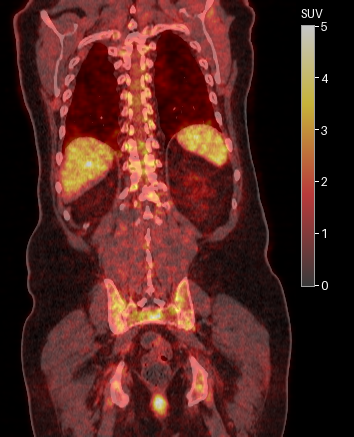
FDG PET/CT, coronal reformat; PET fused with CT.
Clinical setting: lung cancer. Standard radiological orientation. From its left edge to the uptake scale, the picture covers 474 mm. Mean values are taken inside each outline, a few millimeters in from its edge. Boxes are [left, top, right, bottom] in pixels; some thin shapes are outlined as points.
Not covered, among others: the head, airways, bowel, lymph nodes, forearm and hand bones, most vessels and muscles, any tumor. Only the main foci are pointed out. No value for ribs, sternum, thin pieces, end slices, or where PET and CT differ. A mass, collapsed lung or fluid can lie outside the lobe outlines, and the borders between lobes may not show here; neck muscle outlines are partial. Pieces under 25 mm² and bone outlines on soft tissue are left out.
The plane lies in the back part of the trunk.
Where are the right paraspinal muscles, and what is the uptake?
At [100, 206, 146, 295] and [108, 0, 128, 35]; mean SUV 1.2.
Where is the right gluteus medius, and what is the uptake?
At [89, 281, 107, 322]; mean SUV 1.0.
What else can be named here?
Right gluteus maximus: [44, 309, 95, 436]; mean SUV 0.7
Right iliac bone: [104, 278, 124, 333]; mean SUV 2.5
Liver: [60, 137, 111, 202]; mean SUV 3.0
Spleen: [176, 126, 225, 166]; mean SUV 3.1, similar to the liver
Sacrum: [123, 296, 179, 331]; mean SUV 2.7
Left gluteus medius: [190, 281, 207, 314]; mean SUV 0.8
Right ribs: outline 99,32 110,32 110,35 109,37 90,40 81,48 78,48 82,39 98,34 and [108, 47, 116, 55] and [70, 58, 78, 68] and [114, 60, 121, 68] and [65, 75, 73, 85] and [118, 75, 124, 83] and [63, 90, 70, 100] and [120, 90, 125, 98] and [121, 105, 127, 115] and [60, 107, 67, 117] and [121, 122, 127, 132] and [59, 126, 64, 138] and [122, 143, 127, 149] and [56, 152, 61, 164] and [123, 161, 127, 170] and [56, 182, 60, 192] and [119, 188, 127, 198] and [63, 210, 69, 218] and [84, 223, 88, 228]
Left ischium: [187, 356, 207, 406]; mean SUV 2.0
Left paraspinal muscles: [152, 208, 193, 299] and [135, 0, 153, 29]; mean SUV 1.1
Left ribs: [153, 24, 188, 33] and [190, 41, 199, 52] and [148, 43, 155, 50] and [146, 58, 152, 67] and [199, 60, 207, 68] and [145, 73, 150, 82] and [206, 75, 212, 85] and [145, 88, 150, 98] and [209, 92, 216, 104] and [147, 105, 152, 113] and [215, 113, 221, 125] and [149, 120, 154, 130] and [225, 139, 231, 151] and [152, 139, 157, 147] and [156, 159, 160, 166] and [235, 171, 238, 181] and [161, 184, 166, 190] and [232, 199, 236, 207]
Left iliac bone: [175, 278, 193, 329]; mean SUV 2.5
Left scapula: outline 206,0 213,0 210,7 205,11 203,25 213,45 219,82 216,82 214,78 216,66 211,45 203,31 203,24 199,18 190,20 184,12 181,10 179,12 179,9 183,8 190,17 194,17 203,10
Right ischium: [110, 362, 128, 406]; mean SUV 1.9
Lower lobe of the right lung: [63, 47, 118, 151]; mean SUV 1.1, well below the liver
Right scapula: outline 41,11 45,11 50,22 60,34 72,32 74,24 76,24 75,31 62,38 61,57 56,68 56,85 58,88 56,97 54,73 61,52 60,39 43,22; mean SUV 1.4
Lower lobe of the left lung: [154, 32, 217, 145]; mean SUV 1.0, well below the liver
Vertebrae (parts of 17 levels): [131, 6, 134, 12] and [129, 19, 136, 29] and [125, 24, 152, 46] and [112, 30, 119, 40] and [115, 45, 131, 59] and [137, 45, 148, 53] and [140, 56, 144, 68] and [122, 58, 130, 68] and [126, 75, 130, 85] and [141, 75, 144, 87] and [141, 92, 145, 104] and [128, 94, 130, 104] and [129, 109, 131, 119] and [143, 109, 145, 119] and [145, 124, 147, 132] and [129, 126, 132, 134] and [145, 137, 151, 151] and [128, 139, 136, 160] and [129, 156, 141, 183] and [145, 156, 155, 181] and [139, 176, 160, 202] and [129, 180, 136, 190] and [156, 195, 160, 205] and [133, 201, 136, 205] and [164, 203, 169, 207] and [120, 204, 123, 207] and [143, 206, 151, 218] and [145, 229, 149, 245] and [146, 249, 151, 267] and [147, 270, 150, 284] and [147, 285, 153, 293]; mean SUV 2.3
Left gluteus maximus: [212, 294, 266, 436]; mean SUV 0.7